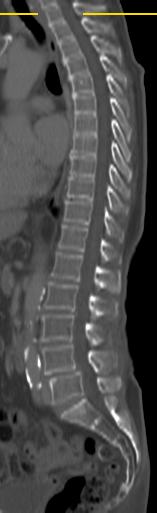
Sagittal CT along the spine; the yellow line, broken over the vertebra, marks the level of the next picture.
The line runs through the body of T1.
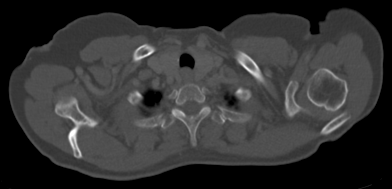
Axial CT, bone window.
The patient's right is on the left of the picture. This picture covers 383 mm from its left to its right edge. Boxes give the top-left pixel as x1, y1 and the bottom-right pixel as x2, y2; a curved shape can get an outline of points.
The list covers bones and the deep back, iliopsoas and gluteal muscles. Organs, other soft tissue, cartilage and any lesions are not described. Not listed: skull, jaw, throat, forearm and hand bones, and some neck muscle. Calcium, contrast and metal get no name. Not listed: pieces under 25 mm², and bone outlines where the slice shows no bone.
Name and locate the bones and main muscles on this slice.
[{"structure": "T1", "location": "outline 205,107 210,108 210,112 196,127 194,146 191,143 188,127 177,118 176,114 195,116 and x1=176 y1=84 x2=204 y2=104"}, {"structure": "part of T2", "location": "x1=162 y1=110 x2=182 y2=127 and x1=211 y1=111 x2=224 y2=123"}, {"structure": "left rib 1", "location": "x1=236 y1=88 x2=250 y2=100"}, {"structure": "left rib 2", "location": "x1=220 y1=109 x2=248 y2=121"}, {"structure": "right rib 1", "location": "x1=128 y1=91 x2=141 y2=104"}, {"structure": "right rib 2", "location": "x1=136 y1=116 x2=162 y2=126"}, {"structure": "left clavicle", "location": "outline 236,51 246,54 255,63 263,78 263,83 238,62 235,57"}, {"structure": "right clavicle", "location": "x1=132 y1=44 x2=155 y2=62"}, {"structure": "left humerus", "location": "x1=306 y1=68 x2=347 y2=111"}, {"structure": "left scapula", "location": "x1=284 y1=83 x2=314 y2=117 and x1=321 y1=112 x2=348 y2=135"}, {"structure": "right scapula", "location": "x1=55 y1=96 x2=97 y2=157"}, {"structure": "left paraspinal muscles", "location": "x1=199 y1=121 x2=221 y2=143"}, {"structure": "right paraspinal muscles", "location": "x1=163 y1=122 x2=185 y2=144"}]